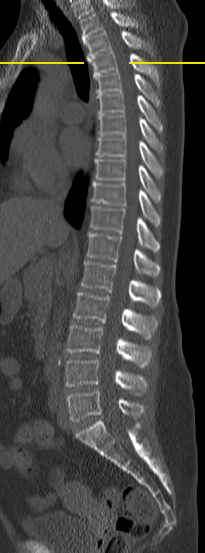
The yellow line on this side view shows where the following axial slice lies.
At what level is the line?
The line crosses the T4 vertebral body.
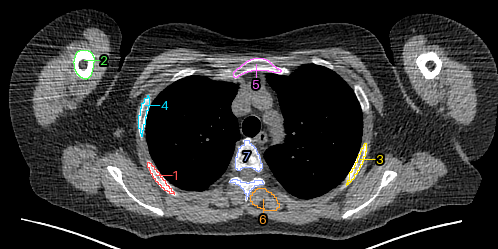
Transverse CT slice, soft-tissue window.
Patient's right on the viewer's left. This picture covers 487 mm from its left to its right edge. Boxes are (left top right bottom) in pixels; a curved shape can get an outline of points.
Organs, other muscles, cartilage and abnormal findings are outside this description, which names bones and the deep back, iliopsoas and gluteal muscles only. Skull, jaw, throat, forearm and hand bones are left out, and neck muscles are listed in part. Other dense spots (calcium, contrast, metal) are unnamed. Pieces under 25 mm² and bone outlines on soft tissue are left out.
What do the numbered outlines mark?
1: right 4th rib
2: right humerus
3: left 4th rib
4: right 3rd rib
5: sternum
6: left deep back muscles
7: T4 vertebra
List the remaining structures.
Left 2nd rib: (312 58 331 67)
Left 3rd rib: (355 86 368 110)
Right 2nd rib: (175 69 194 79)
Left humerus: (416 52 441 79)
Left scapula: outline 388,170 393,171 395,176 379,190 374,198 357,211 348,216 343,216 347,211 365,203 377,192 383,175
Right scapula: outline 109,166 114,166 120,170 125,187 135,198 144,204 158,208 162,213 156,213 134,200 111,175 108,170
Right deep back muscles: (215 186 243 207)